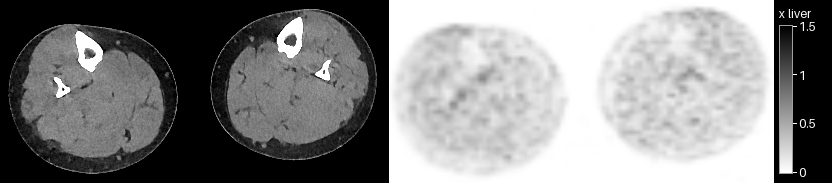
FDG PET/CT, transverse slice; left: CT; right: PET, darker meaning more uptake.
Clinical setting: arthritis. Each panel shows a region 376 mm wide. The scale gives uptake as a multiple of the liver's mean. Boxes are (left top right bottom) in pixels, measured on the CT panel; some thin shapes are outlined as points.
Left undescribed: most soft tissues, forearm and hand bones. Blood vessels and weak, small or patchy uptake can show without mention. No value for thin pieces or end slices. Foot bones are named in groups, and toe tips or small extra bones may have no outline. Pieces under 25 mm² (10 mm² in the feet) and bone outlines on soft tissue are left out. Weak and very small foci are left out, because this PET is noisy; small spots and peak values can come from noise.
Lower legs.
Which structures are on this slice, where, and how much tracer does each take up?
[{"structure": "left fibula", "location": "(317 59 330 79)"}, {"structure": "right fibula", "location": "(54 77 69 96)"}, {"structure": "left tibia", "location": "(277 16 304 58)", "uptake": "mean uptake 0.1 times the liver's"}, {"structure": "right tibia", "location": "(76 30 102 72)", "uptake": "mean uptake 0.1 times the liver's"}]